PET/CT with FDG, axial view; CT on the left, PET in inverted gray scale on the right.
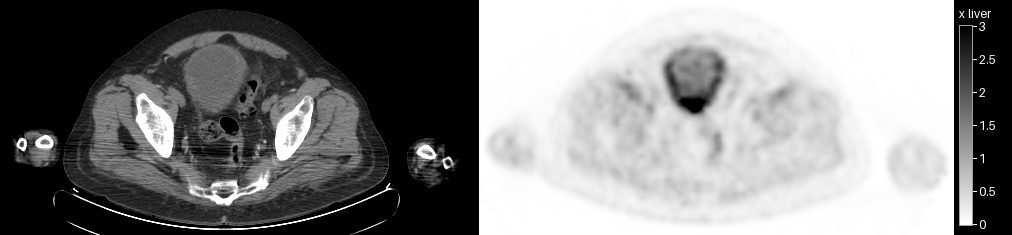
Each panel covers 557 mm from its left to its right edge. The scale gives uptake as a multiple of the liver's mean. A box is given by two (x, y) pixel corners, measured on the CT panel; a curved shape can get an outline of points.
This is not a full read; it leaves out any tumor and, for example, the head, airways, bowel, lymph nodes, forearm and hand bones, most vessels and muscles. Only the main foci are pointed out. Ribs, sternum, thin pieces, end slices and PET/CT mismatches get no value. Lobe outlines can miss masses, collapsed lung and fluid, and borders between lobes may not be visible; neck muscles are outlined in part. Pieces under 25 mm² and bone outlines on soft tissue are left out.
Pelvis.
| Structure | Location | Uptake |
|---|---|---|
| urinary bladder | (186, 45)-(245, 108) | peak above 3 times the liver's mean, the top of the scale |
| left external iliac artery | (270, 95)-(277, 101) | - |
| right external iliac artery | (168, 88)-(177, 95) | - |
| left external iliac vein | (261, 99)-(271, 112) | - |
| right iliac vein | (174, 93)-(184, 106) | - |
| left gluteus maximus | outline (353, 156) (355, 163) (352, 167) (330, 178) (291, 188) (271, 198) (259, 196) (297, 167) (331, 160) (344, 162) | mean uptake 0.5 times the liver's |
| right gluteus maximus | outline (96, 145) (110, 155) (155, 168) (184, 187) (192, 199) (180, 199) (101, 171) (93, 161) | mean uptake 0.6 times the liver's |
| left gluteus medius | (298, 99)-(356, 161) | mean uptake 0.5 times the liver's |
| right gluteus medius | (94, 96)-(126, 155) | mean uptake 0.5 times the liver's |
| left gluteus minimus | outline (325, 96) (331, 101) (327, 123) (317, 138) (301, 149) (316, 120) (318, 101) | mean uptake 0.5 times the liver's |
| right gluteus minimus | outline (122, 94) (127, 97) (132, 119) (151, 149) (138, 144) (121, 122) (117, 102) | mean uptake 0.6 times the liver's |
| left iliopsoas | outline (308, 80) (314, 80) (319, 89) (304, 96) (274, 122) (270, 117) (272, 104) (293, 93) | mean uptake 0.9 times the liver's |
| right iliopsoas | (129, 78)-(175, 116) | mean uptake 1.1 times the liver's |
| left ilium | (275, 96)-(312, 159) and (262, 176)-(267, 187) | mean uptake 0.6 times the liver's |
| right ilium | (136, 94)-(172, 156) | mean uptake 0.7 times the liver's |
| sacrum | (189, 178)-(262, 204) | mean uptake 0.5 times the liver's |
On PET there is increased uptake at (188, 64)-(240, 113) and (237, 62)-(242, 70), in or next to the urinary bladder (highest among them: peak above 3 times the liver's mean, the top of the scale).